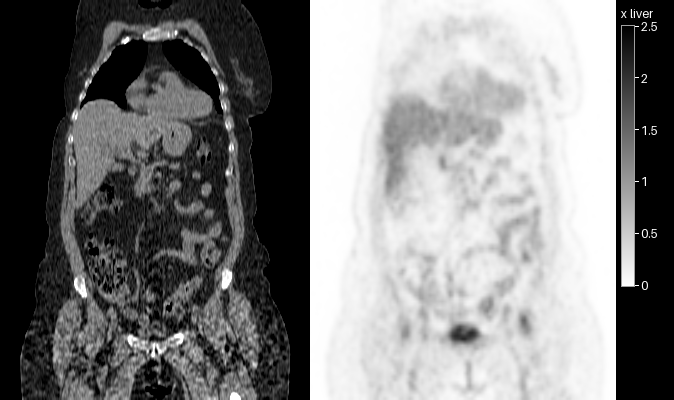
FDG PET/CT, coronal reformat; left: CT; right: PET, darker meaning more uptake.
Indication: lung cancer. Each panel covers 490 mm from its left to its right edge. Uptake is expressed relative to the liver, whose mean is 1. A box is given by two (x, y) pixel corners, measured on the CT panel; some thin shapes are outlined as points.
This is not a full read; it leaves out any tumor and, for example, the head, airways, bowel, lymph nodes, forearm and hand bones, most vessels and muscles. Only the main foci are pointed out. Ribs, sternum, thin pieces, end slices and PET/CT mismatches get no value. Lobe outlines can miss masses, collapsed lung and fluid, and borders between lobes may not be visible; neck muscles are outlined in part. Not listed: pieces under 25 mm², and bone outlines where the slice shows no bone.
The plane lies in the front part of the trunk.
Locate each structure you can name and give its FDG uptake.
Urinary bladder, (139, 325)-(165, 340), peak uptake 2.1 times the liver's mean. Gallbladder at (111, 166)-(121, 171). Liver, (74, 100)-(179, 208), mean uptake on this slice 0.9 times the whole liver's mean. Right middle lobe (83, 78)-(132, 105): mean uptake 0.3 times the liver's. Left upper lobe outline (166, 41) (182, 41) (187, 47) (192, 47) (193, 50) (197, 50) (200, 53) (219, 87) (217, 99) (219, 100) (221, 111) (217, 111) (216, 97) (211, 86) (206, 86) (205, 83) (195, 83) (192, 77) (187, 77) (179, 68) (175, 68) (163, 49) (163, 44): mean uptake 0.2 times the liver's. Right upper lobe, (96, 41)-(146, 77), mean uptake 0.2 times the liver's. Pancreas, (134, 169)-(152, 196) and (168, 162)-(179, 168), mean uptake 0.5 times the liver's. Stomach, (163, 122)-(192, 155), mean uptake 0.7 times the liver's. Myocardium, (174, 91)-(212, 118), mean uptake 0.6 times the liver's. The right atrium is at (126, 78)-(146, 111), mean uptake 0.6 times the liver's. Left ventricle (186, 94)-(208, 115): mean uptake 0.7 times the liver's. Right ventricle (146, 72)-(186, 121): mean uptake 0.7 times the liver's. Left external iliac or femoral artery at (193, 306)-(198, 311). Right external iliac or femoral artery: (107, 309)-(112, 318). Left external iliac or femoral vein: (191, 309)-(196, 324). The right external iliac or femoral vein is at (111, 316)-(116, 330). Portal and splenic vein at (113, 144)-(137, 161) and (143, 159)-(166, 171). The left iliopsoas is at (199, 284)-(225, 352), mean uptake 0.7 times the liver's. The right iliopsoas is at (85, 297)-(108, 358), mean uptake 0.5 times the liver's. Left pubic bone, (157, 334)-(183, 355), mean uptake 0.6 times the liver's. Left ilium at (222, 269)-(231, 290). Right pubic bone outline (130, 334) (131, 337) (137, 337) (138, 341) (145, 341) (146, 344) (152, 344) (154, 347) (153, 355) (151, 352) (147, 352) (146, 349) (141, 349) (140, 346) (130, 346) (127, 340): mean uptake 0.7 times the liver's. Right ilium, (74, 275)-(85, 296), mean uptake 0.5 times the liver's. Left femur at (230, 394)-(240, 399). Sternum at (143, 28)-(168, 40). Right ribs: (92, 69)-(97, 74) and (86, 78)-(90, 86) and (80, 94)-(84, 102) and (72, 112)-(77, 121) and (69, 134)-(71, 143) and (69, 159)-(74, 165). The left ribs are at (201, 53)-(207, 61) and (212, 69)-(216, 74) and (219, 84)-(223, 93) and (221, 100)-(225, 111) and (225, 122)-(230, 130) and (229, 144)-(233, 152) and (226, 169)-(232, 174).
Increased uptake in or close to the urinary bladder lies at (144, 334)-(156, 340) and (158, 331)-(163, 336); highest among them: peak uptake 2.1 times the liver's mean.